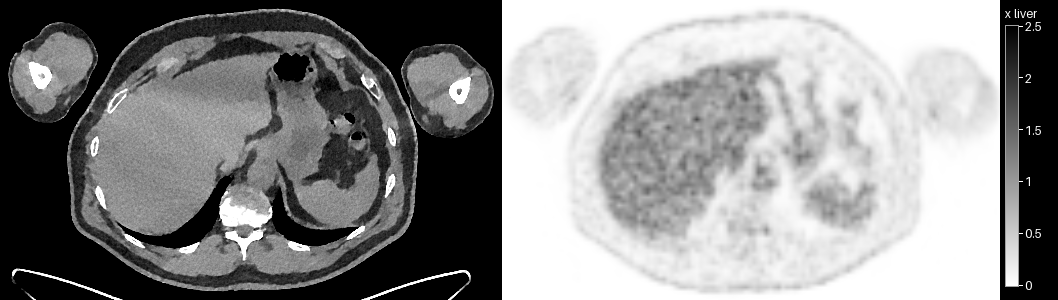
FDG PET/CT, axial slice; left: CT; right: PET, darker meaning more uptake.
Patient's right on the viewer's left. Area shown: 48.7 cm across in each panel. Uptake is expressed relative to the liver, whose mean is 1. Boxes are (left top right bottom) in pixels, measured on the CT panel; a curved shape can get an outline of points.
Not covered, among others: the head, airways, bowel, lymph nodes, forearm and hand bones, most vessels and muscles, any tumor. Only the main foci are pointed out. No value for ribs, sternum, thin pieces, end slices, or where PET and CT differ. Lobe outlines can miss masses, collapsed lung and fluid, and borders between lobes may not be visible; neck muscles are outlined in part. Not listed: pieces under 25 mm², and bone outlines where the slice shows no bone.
Level of the lung bases and upper abdomen.
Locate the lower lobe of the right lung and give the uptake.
Outline 224,179 229,181 218,200 217,216 211,228 197,241 181,247 164,247 141,241 126,230 145,237 174,234 195,218; about 0.3 x liver.
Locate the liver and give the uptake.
At (96 51 275 234); mean uptake on this slice 1.0 times the whole liver's mean.
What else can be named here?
Right humerus: (29 60 51 89); about 0.2 x liver
Vertebrae (parts of two levels): (236 188 261 199) and (221 211 260 227) and outline 225,232 235,234 239,239 249,239 251,235 263,234 260,239 255,239 247,245 246,261 242,261 241,248 237,242 225,238
IVC: (216 154 227 161)
Stomach with its contents: (259 50 329 181); about 0.5 x liver
Right ribs: (107 90 126 113) and (90 138 97 156) and (97 187 105 208) and (126 235 145 248) and (179 243 199 253)
Lower lobe of the left lung: outline 278,196 284,214 302,229 316,232 353,230 326,244 293,241 274,225 273,203; about 0.2 x liver
Right paraspinal muscles: (170 243 239 271); about 0.2 x liver
Spleen: (294 162 379 225); about 0.8 x liver
Left ribs: (366 81 379 99) and (387 129 394 145) and (384 175 394 197) and (346 226 362 239) and (287 241 309 250)
Left paraspinal muscles: (249 241 320 271); about 0.2 x liver
Left humerus: (450 76 470 102); about 0.2 x liver
Aorta: (247 162 273 188); about 0.9 x liver